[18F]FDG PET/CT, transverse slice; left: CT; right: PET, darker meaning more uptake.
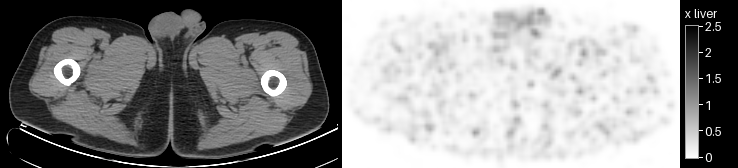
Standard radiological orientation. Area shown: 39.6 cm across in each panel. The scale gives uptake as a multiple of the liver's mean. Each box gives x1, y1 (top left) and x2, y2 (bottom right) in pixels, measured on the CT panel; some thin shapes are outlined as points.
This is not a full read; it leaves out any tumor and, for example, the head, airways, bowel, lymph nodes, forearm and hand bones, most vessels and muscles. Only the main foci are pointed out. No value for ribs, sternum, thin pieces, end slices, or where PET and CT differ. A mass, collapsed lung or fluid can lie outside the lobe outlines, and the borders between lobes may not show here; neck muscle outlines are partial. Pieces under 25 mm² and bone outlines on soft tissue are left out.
Level of the upper thighs, below the pelvic bones.
On this slice:
Left gluteus maximus: x1=205 y1=102 x2=284 y2=145; mean uptake 0.2 times the liver's
Right gluteus maximus: x1=54 y1=96 x2=126 y2=138; mean uptake 0.2 times the liver's
Left femur: x1=261 y1=70 x2=286 y2=96; mean uptake 0.1 times the liver's
Right femur: x1=54 y1=59 x2=79 y2=85; mean uptake 0.2 times the liver's